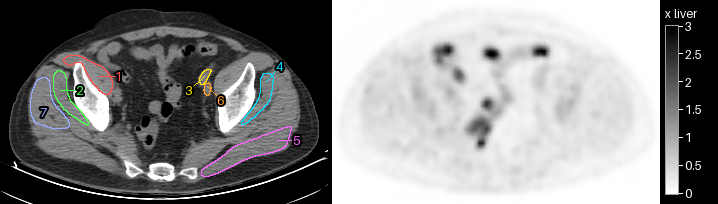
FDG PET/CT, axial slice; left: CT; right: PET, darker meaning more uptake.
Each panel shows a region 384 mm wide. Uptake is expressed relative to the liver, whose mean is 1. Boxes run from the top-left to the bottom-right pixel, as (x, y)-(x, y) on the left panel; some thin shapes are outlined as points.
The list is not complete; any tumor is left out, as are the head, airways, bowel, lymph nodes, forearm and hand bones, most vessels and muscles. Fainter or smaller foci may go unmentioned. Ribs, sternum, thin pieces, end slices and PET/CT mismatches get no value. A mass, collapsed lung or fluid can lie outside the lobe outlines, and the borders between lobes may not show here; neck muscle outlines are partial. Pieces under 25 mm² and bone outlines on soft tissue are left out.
The slice passes through the pelvis.
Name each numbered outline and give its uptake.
1: right iliopsoas, mean uptake 0.5 times the liver's
2: right gluteus minimus, mean uptake 0.5 times the liver's
3: left external iliac artery
4: left gluteus minimus, mean uptake 0.3 times the liver's
5: left gluteus maximus, mean uptake 0.3 times the liver's
6: left external iliac vein
7: right gluteus medius, mean uptake 0.5 times the liver's
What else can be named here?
Right external iliac artery: (114, 88)-(120, 93)
Right iliac vein: (113, 94)-(121, 102)
Right gluteus maximus: outline (35, 124) (58, 129) (88, 145) (118, 162) (124, 173) (115, 174) (97, 165) (47, 150) (35, 135); mean uptake 0.4 times the liver's
Left gluteus medius: outline (280, 77) (289, 83) (295, 100) (295, 114) (291, 124) (234, 140) (247, 124) (273, 103) (277, 93) (276, 81); mean uptake 0.4 times the liver's
Left iliopsoas: (214, 53)-(266, 92); mean uptake 0.4 times the liver's
Left ilium: (218, 64)-(254, 131); mean uptake 0.6 times the liver's
Right ilium: (73, 62)-(108, 130); mean uptake 0.7 times the liver's
Sacrum: (147, 163)-(174, 180) and (125, 161)-(142, 176) and (180, 168)-(196, 178); mean uptake 0.3 times the liver's
Further areas of uptake in the abdomen or pelvis: (153, 49)-(165, 58), (202, 48)-(214, 55), (106, 46)-(119, 53), (152, 101)-(157, 106), (146, 140)-(151, 145) and (152, 126)-(155, 131); highest among them: peak above 3 times the liver's mean, the top of the scale.